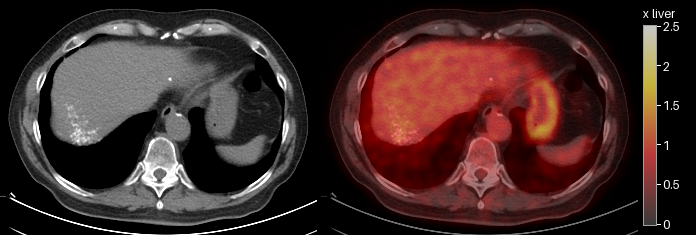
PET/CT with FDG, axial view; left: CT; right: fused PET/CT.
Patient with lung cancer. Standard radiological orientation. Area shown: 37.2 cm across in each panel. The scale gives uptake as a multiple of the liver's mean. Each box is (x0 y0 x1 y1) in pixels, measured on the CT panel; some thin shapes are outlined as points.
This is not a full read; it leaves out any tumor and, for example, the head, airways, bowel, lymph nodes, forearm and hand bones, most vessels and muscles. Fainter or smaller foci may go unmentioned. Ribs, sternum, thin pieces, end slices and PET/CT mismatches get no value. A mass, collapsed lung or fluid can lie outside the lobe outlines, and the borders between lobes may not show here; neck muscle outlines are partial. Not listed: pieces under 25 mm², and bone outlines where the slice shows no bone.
Lower chest and upper abdomen.
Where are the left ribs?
At (254 43 267 56) and (277 74 285 89) and (282 121 287 141) and (177 165 193 187) and outline 269,171 270,174 266,180 256,188 238,197 231,197 243,192.
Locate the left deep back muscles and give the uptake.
At (164 189 213 210); mean uptake 0.3 times the liver's.
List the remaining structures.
Left upper lobe: (257 56 274 80)
Liver: (51 42 194 140); mean uptake on this slice 1.0 times the whole liver's mean
Inferior vena cava: (129 98 155 114); mean uptake 0.9 times the liver's
Right lower lobe: outline 61,58 52,72 48,89 47,125 53,137 62,143 78,148 88,147 100,143 130,118 156,112 150,129 143,136 132,169 125,178 109,187 85,187 66,179 52,165 45,152 39,128 40,93 49,71; mean uptake 0.5 times the liver's
Vertebrae (parts of three levels): (142 137 177 181) and (144 180 174 195) and (157 202 161 208); mean uptake 0.7 times the liver's
Stomach: (208 84 237 137); mean uptake 1.0 times the liver's
Aorta: (166 113 190 140); mean uptake 0.8 times the liver's
Right ribs: (64 37 80 51) and (37 73 45 91) and (33 121 40 144) and (125 163 143 184) and outline 55,175 92,195 85,196 67,188 56,179
Left lower lobe: outline 195,108 202,109 203,126 208,140 217,157 227,165 256,165 272,151 273,143 280,134 279,146 270,166 258,178 238,189 208,192 198,187 190,178 184,158 193,129 189,116 and (267 80 283 105); mean uptake 0.4 times the liver's
Right deep back muscles: (108 187 154 207); mean uptake 0.4 times the liver's
Spleen: (217 135 263 162); mean uptake 0.6 times the liver's